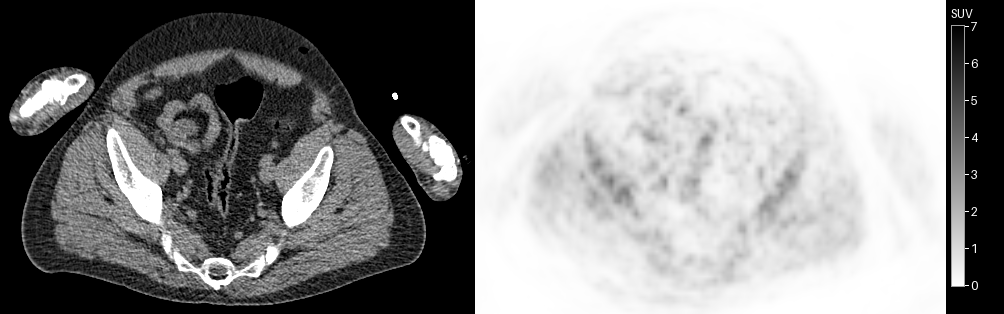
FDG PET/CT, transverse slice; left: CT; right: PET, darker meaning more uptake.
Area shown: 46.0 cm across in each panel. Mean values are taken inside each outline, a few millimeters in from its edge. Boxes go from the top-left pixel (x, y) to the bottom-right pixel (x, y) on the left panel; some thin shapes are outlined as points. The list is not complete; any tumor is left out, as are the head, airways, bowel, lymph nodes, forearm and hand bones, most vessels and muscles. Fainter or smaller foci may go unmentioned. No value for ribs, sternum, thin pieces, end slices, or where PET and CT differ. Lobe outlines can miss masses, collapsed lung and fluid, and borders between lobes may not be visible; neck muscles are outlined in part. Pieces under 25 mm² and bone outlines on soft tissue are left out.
Pelvic level.
Left external iliac artery at (260, 152) to (275, 165). Right external iliac artery at (167, 148) to (178, 156). Left external iliac vein at (259, 163) to (273, 182). Right external iliac vein at (171, 156) to (187, 175). The left gluteus maximus is at outline (381, 222) (387, 226) (386, 242) (372, 255) (302, 276) (273, 290) (260, 288) (262, 277) (307, 249), SUVmean about 0.9. The right gluteus maximus is at (56, 205) to (175, 282), SUVmean about 0.5. Left gluteus medius, outline (356, 143) (366, 149) (383, 186) (386, 216) (383, 221) (366, 227) (305, 238) (308, 231) (338, 213) (353, 196) (356, 177) (350, 165) (350, 146), SUVmean about 1.0. The right gluteus medius is at (57, 139) to (110, 215), SUVmean about 1.3. The left gluteus minimus is at (319, 146) to (349, 215), SUVmean about 0.7. Right gluteus minimus, outline (94, 131) (101, 132) (110, 173) (130, 203) (132, 212) (117, 205) (97, 179) (91, 151), SUVmean about 1.5. The left iliopsoas is at (274, 125) to (330, 187), SUVmean about 1.0. Right iliopsoas (113, 120) to (167, 181): SUVmean about 0.9. The left ilium is at (282, 146) to (332, 225) and (267, 246) to (278, 262), SUVmean about 2.1. Right ilium (107, 128) to (161, 224) and (162, 234) to (170, 250): SUVmean about 2.4. The sacrum is at (174, 251) to (264, 288), SUVmean about 0.9.